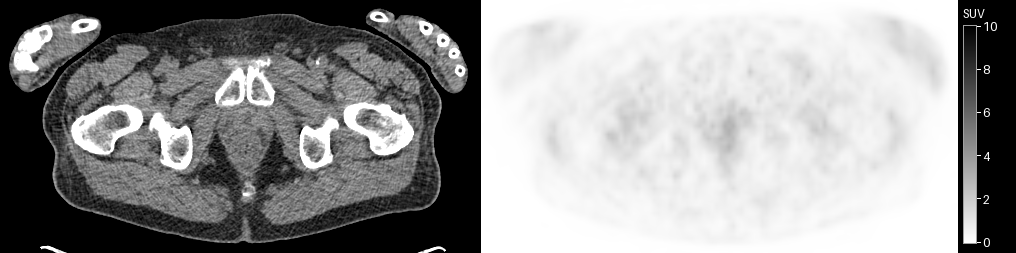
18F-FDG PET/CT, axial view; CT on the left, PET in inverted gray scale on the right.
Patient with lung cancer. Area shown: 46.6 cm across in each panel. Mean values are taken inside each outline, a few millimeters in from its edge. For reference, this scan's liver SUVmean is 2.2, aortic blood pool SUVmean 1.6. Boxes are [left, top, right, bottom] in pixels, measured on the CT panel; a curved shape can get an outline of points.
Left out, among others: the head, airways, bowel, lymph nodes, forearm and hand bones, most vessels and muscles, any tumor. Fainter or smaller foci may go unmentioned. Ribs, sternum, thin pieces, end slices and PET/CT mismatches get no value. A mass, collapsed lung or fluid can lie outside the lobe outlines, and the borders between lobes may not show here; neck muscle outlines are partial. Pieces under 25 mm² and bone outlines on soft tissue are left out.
Pelvis.
Anatomy and uptake:
Left gluteus maximus: [265, 156, 413, 223]; SUVmean about 0.6
Right gluteus maximus: [77, 156, 225, 220]; SUVmean about 0.6
Left iliopsoas: [334, 70, 373, 97]; SUVmean about 0.8
Right iliopsoas: [115, 72, 151, 98]; SUVmean about 0.9
Left ischium: [300, 126, 332, 168]; SUVmean about 0.6
Left pubic bone: [246, 59, 275, 106]; SUVmean about 0.7
Right ischium: [159, 126, 191, 169]; SUVmean about 0.6
Right pubic bone: [216, 67, 244, 106]; SUVmean about 0.8
Coccyx or lowest sacrum: [243, 186, 251, 197]
Left femur: [343, 102, 413, 154]; SUVmean about 0.6
Right femur: [72, 104, 142, 154]; SUVmean about 0.6